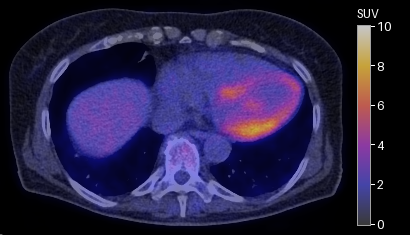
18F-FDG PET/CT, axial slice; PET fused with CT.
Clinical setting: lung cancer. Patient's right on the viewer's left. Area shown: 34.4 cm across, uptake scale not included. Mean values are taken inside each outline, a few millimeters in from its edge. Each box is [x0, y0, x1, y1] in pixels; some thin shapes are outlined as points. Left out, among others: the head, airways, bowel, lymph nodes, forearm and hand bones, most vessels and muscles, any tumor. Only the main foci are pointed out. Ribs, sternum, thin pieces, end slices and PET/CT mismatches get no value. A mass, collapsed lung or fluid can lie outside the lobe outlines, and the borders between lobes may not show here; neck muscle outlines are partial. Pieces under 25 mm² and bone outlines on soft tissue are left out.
Level of the lung bases and upper abdomen.
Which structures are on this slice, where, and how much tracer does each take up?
| Structure | Location | Uptake |
|---|---|---|
| liver | [68, 80, 151, 153] | SUVmean about 2.6 |
| left lower lobe | [211, 134, 307, 196] | SUVmean about 1.0 |
| right lower lobe | [49, 103, 161, 195] | SUVmean about 1.0 |
| right middle lobe | [49, 43, 154, 108] | SUVmean about 0.5 |
| left upper lobe | [275, 94, 311, 142] | - |
| myocardium | outline 277,69 290,74 301,86 301,98 294,112 284,124 267,135 253,139 235,138 225,125 253,129 271,122 291,104 294,85 287,78 274,76 229,93 217,104 212,93 226,83 | SUVmean about 5.3 |
| left atrium | [214, 109, 224, 122] | - |
| right atrium | [158, 66, 207, 119] | SUVmean about 1.8 |
| left ventricle | [218, 77, 294, 128] | SUVmean about 3.5 |
| right ventricle | [186, 53, 276, 93] | SUVmean about 2.0 |
| aorta | [203, 136, 231, 162] | SUVmean about 1.9 |
| inferior vena cava | [152, 108, 185, 133] | SUVmean about 1.9 |
| left deep back muscles | [188, 194, 230, 213] | SUVmean about 1.5 |
| right deep back muscles | [135, 196, 177, 213] | SUVmean about 1.2 |
| sternum | [181, 37, 188, 41] | - |
| vertebrae (parts of two levels) | [152, 139, 211, 201] and [177, 196, 187, 215] | SUVmean about 2.4 |
| right ribs | [91, 37, 114, 50] and [51, 60, 67, 82] and [43, 111, 50, 139] and outline 160,168 162,168 162,173 151,190 140,195 133,195 133,191 and outline 71,180 101,199 116,202 116,204 101,205 91,201 75,189 | - |
| left ribs | [251, 43, 265, 52] and [294, 62, 310, 82] and [312, 105, 319, 130] and [268, 160, 305, 201] and [208, 180, 242, 200] | - |